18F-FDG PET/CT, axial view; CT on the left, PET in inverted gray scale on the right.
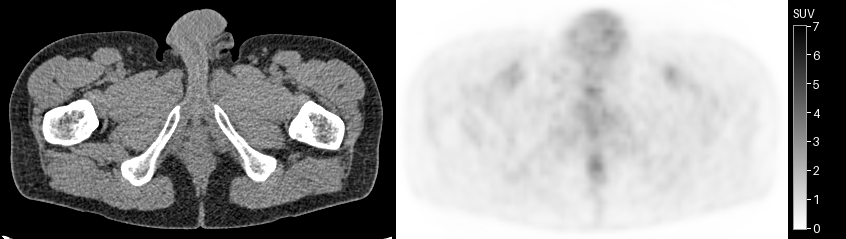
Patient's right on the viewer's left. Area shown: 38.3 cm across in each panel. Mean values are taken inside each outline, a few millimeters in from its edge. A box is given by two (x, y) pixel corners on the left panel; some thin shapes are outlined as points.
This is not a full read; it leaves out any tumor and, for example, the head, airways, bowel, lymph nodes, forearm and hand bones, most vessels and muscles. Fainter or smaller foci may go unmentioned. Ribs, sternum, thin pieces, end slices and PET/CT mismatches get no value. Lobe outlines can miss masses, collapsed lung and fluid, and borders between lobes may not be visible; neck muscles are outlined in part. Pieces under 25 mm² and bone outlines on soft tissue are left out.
Pelvic level.
Outlined structures:
Left gluteus maximus: (233, 159)-(343, 206); SUVmean 0.6
Right gluteus maximus: (44, 153)-(172, 207); SUVmean 0.6
Left iliopsoas: (290, 96)-(303, 104)
Right iliopsoas: (90, 93)-(103, 106)
Left inferior pubic (ischiopubic) ramus and ischium: outline (215, 105) (226, 114) (232, 129) (248, 147) (274, 157) (274, 170) (266, 178) (258, 181) (248, 176) (241, 157) (216, 121); SUVmean 1.1
Right inferior pubic (ischiopubic) ramus and ischium: outline (176, 107) (180, 107) (177, 124) (155, 159) (151, 178) (146, 183) (133, 184) (122, 175) (122, 164) (152, 146); SUVmean 1.0
Left femur: (289, 101)-(344, 149); SUVmean 0.8
Right femur: (42, 100)-(98, 145); SUVmean 0.7